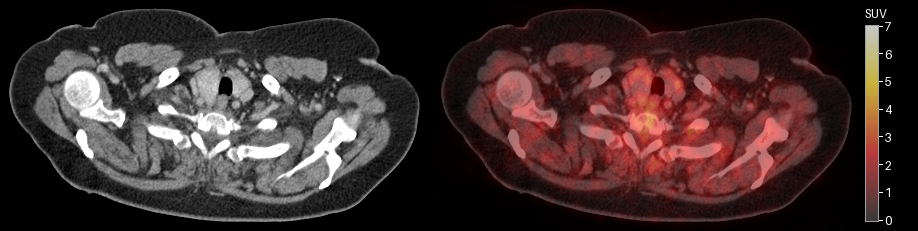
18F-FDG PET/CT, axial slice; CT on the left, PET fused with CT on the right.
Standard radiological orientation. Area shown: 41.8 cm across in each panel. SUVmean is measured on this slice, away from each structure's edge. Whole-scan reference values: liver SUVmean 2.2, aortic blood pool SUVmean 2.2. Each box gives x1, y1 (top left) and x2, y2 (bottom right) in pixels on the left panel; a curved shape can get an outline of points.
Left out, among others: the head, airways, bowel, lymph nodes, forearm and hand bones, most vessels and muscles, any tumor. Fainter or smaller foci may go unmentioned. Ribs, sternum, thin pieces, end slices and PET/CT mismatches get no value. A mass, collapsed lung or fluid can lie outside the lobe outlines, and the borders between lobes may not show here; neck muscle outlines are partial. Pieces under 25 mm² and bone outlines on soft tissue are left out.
The slice passes through the thoracic inlet.
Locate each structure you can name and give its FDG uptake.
Anatomy and uptake:
- Left thyroid lobe: x1=227 y1=71 x2=249 y2=97; SUVmean about 2.1, similar to the liver
- Right thyroid lobe: x1=197 y1=70 x2=220 y2=101; SUVmean about 2.1, similar to the liver
- Left deep back muscles: x1=209 y1=156 x2=239 y2=184; SUVmean about 2.0
- Right deep back muscles: x1=172 y1=148 x2=201 y2=176; SUVmean about 1.7
- Left clavicle: x1=262 y1=75 x2=279 y2=93
- Right clavicle: x1=157 y1=68 x2=178 y2=87
- Left humerus: x1=345 y1=112 x2=359 y2=130
- Right humerus: x1=64 y1=71 x2=100 y2=110; SUVmean about 1.3
- Left scapula: outline 339,117 353,127 355,135 336,147 341,162 328,185 319,187 328,174 328,167 320,158 285,178 286,173 314,153 314,145 329,133 334,120; SUVmean about 2.2
- Right scapula: x1=79 y1=98 x2=124 y2=125 and x1=76 y1=130 x2=92 y2=157; SUVmean about 1.7
- Vertebrae (parts of two levels): x1=198 y1=113 x2=229 y2=134 and x1=190 y1=133 x2=200 y2=140 and x1=174 y1=136 x2=189 y2=149 and x1=194 y1=139 x2=228 y2=158 and x1=220 y1=141 x2=229 y2=144 and x1=227 y1=148 x2=242 y2=161; SUVmean about 2.9
- Right ribs: x1=159 y1=106 x2=178 y2=113 and x1=148 y1=126 x2=183 y2=138
- Left ribs: x1=259 y1=119 x2=276 y2=128 and x1=237 y1=143 x2=288 y2=158
There is a focus of increased uptake in the lower neck, near the midline, next to the spine (peak SUV 3.6 in this picture), at x1=213 y1=102 x2=224 y2=115. A focus of increased uptake lies in the lower neck, left of the midline, next to a left rib, at x1=255 y1=127 x2=259 y2=135; peak SUV 3.5 in this picture. At the edge of a vertebra, degenerative change or muscle can take up FDG; infection, inflammation or a tumor can look the same.